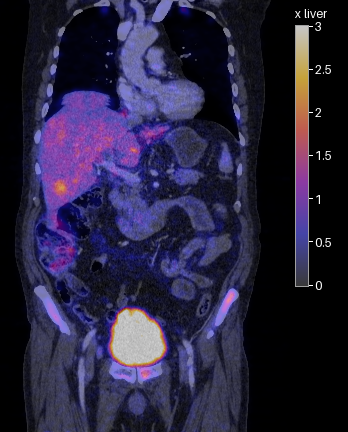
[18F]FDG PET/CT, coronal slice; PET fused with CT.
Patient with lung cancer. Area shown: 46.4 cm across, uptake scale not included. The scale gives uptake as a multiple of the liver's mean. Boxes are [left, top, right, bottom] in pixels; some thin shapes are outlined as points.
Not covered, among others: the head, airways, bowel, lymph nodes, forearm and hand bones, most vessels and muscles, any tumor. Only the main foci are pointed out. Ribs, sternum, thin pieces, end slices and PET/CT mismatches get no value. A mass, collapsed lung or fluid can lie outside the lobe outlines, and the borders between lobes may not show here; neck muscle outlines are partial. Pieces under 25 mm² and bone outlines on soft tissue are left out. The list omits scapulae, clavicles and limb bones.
The plane lies in the middle of the trunk.
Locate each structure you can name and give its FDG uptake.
Liver [38, 101, 139, 213] and [142, 125, 167, 137]: mean uptake on this slice 1.0 times the whole liver's mean away from the focus. Left lower lobe: outline 196,115 198,117 200,117 201,118 219,118 220,119 224,119 225,120 231,120 231,121 232,122 235,122 235,124 236,125 236,134 237,135 238,135 238,138 237,138 237,137 236,136 235,136 235,135 234,134 233,134 233,133 226,126 223,125 223,124 222,123 219,123 219,122 218,121 215,121 215,120 214,119 208,119 207,118 199,118 198,117 195,117 195,116. Right lower lobe: outline 61,85 89,89 77,89 63,93 60,96 59,108 45,119 49,106 53,101 53,87 and [108, 99, 117, 108]. Right middle lobe [53, 66, 117, 104]: mean uptake 0.1 times the liver's. Left upper lobe [164, 7, 234, 121]: mean uptake 0.1 times the liver's. The right upper lobe is at [56, 6, 118, 69], mean uptake 0.1 times the liver's. Pancreas, [123, 182, 144, 222] and [172, 169, 203, 184], mean uptake 0.5 times the liver's. Spleen, [218, 142, 232, 172], mean uptake 0.5 times the liver's. Stomach, [164, 126, 205, 166], mean uptake 0.2 times the liver's. Myocardium, outline 178,76 189,77 196,81 204,92 204,100 201,108 191,117 166,119 159,114 158,103 166,113 181,114 191,109 196,99 194,88 188,83 166,83 172,77, mean uptake 0.3 times the liver's. Right atrium, [115, 79, 153, 114], mean uptake 0.5 times the liver's. Left ventricle, [153, 83, 195, 113], mean uptake 0.4 times the liver's. Aorta [120, 27, 158, 91]: mean uptake 0.3 times the liver's. Left iliac or femoral artery: [182, 339, 193, 372]. The right iliac or femoral artery is at [82, 330, 95, 348] and [78, 358, 83, 376]. Left iliac or femoral vein [178, 345, 187, 376]: mean uptake 0.4 times the liver's. Right iliac or femoral vein, [85, 338, 95, 376], mean uptake 0.2 times the liver's. Inferior vena cava [127, 113, 142, 126]: mean uptake 0.5 times the liver's. The portal and splenic vein is at outline 109,150 114,166 135,174 139,181 128,181 100,164 101,161 107,159 and [166, 169, 174, 177], mean uptake 0.6 times the liver's. Pulmonary artery [145, 47, 161, 69]: mean uptake 0.4 times the liver's. Left gluteus minimus at [225, 309, 232, 320]. Right gluteus minimus at [39, 305, 48, 325]. Left iliopsoas [197, 304, 219, 365]: mean uptake 0.2 times the liver's. The right iliopsoas is at [59, 315, 80, 366], mean uptake 0.2 times the liver's. The left hip bone is at outline 230,288 235,289 238,295 228,306 222,321 215,325 220,305 and [137, 363, 160, 383] and [208, 330, 212, 336], mean uptake 1.1 times the liver's. The right hip bone is at outline 37,285 44,287 60,318 66,325 67,331 62,331 59,325 49,316 42,300 35,293 and [109, 361, 135, 382], mean uptake 0.7 times the liver's. Right ribs at [94, 0, 108, 5] and [73, 9, 81, 14] and [58, 27, 64, 35] and [53, 46, 58, 56] and [51, 64, 55, 73] and [47, 84, 52, 95] and [42, 103, 47, 116] and [35, 130, 39, 142] and [35, 164, 39, 173]. Left ribs: [178, 1, 191, 6] and [206, 11, 214, 16] and [223, 28, 229, 35] and [228, 45, 233, 55] and [227, 62, 232, 73] and [232, 83, 236, 95] and [233, 104, 238, 118] and [239, 133, 243, 144] and [237, 164, 240, 174] and [235, 201, 240, 205].
A focus of increased uptake lies in the liver, at [59, 185, 63, 189]; peak uptake 2.2 times the liver's mean.
There is increased uptake at [111, 308, 164, 364] (peak above 3 times the liver's mean, the top of the scale).